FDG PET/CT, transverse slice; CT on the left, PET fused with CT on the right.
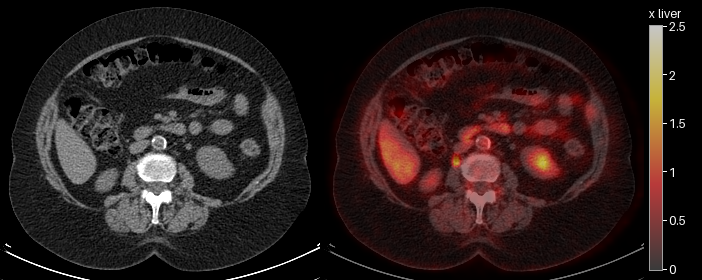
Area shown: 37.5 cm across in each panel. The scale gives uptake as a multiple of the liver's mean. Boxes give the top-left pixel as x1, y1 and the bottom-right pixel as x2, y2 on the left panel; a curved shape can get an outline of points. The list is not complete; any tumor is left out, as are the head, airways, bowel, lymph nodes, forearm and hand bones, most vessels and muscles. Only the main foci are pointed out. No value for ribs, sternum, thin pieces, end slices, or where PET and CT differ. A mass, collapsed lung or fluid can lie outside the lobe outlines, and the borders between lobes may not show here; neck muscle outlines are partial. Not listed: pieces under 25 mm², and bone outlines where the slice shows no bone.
Abdomen.
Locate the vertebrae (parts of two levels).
At x1=138 y1=155 x2=175 y2=181 and x1=141 y1=191 x2=145 y2=197 and x1=167 y1=192 x2=170 y2=200 and x1=146 y1=193 x2=168 y2=223.
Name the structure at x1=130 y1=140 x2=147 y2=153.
IVC.
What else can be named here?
Aorta: x1=151 y1=135 x2=166 y2=149
Right paraspinal muscles: x1=107 y1=201 x2=149 y2=231; about 0.3 x liver
Liver: x1=55 y1=119 x2=95 y2=184; here 1.0 times the whole liver's mean
Left paraspinal muscles: x1=162 y1=198 x2=206 y2=231; about 0.3 x liver
Right psoas muscle: x1=122 y1=164 x2=135 y2=188; about 0.2 x liver
Right kidney: x1=95 y1=168 x2=117 y2=191
Left kidney: x1=196 y1=146 x2=234 y2=178; about 1.1 x liver
Left psoas muscle: x1=178 y1=165 x2=192 y2=189